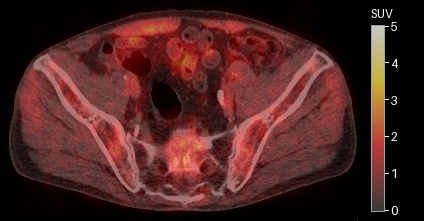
PET/CT with FDG, axial slice; PET fused with CT.
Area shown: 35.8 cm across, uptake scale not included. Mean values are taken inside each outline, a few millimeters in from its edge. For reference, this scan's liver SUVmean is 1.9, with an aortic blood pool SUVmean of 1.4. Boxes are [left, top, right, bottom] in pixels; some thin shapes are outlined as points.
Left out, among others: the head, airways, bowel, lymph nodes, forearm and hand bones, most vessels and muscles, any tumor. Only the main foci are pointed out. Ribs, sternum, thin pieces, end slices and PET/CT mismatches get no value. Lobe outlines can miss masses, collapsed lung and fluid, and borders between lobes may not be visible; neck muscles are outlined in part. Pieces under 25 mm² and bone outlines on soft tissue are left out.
Pelvic level.
Right iliac artery: [124, 73, 134, 81]. Left iliac vein: [224, 85, 233, 106]. The right iliac vein is at [129, 82, 139, 98]. Left gluteus maximus, outline 317,150 328,151 330,161 308,172 280,179 254,195 241,196 267,165, SUVmean about 0.6. Right gluteus maximus [32, 151, 128, 196]: SUVmean about 0.6. Left gluteus medius outline 335,83 340,83 343,88 343,106 336,135 322,143 297,147 263,159 266,148 283,131 323,106: SUVmean about 0.9. The right gluteus medius is at [21, 85, 99, 156], SUVmean about 0.9. The left gluteus minimus is at outline 324,70 330,71 333,79 322,99 290,126 275,129 303,101 315,77, SUVmean about 0.9. The right gluteus minimus is at outline 37,74 46,80 57,99 86,128 88,135 70,129 50,112 33,82, SUVmean about 0.8. Left iliopsoas, [230, 51, 308, 115], SUVmean about 0.9. Right iliopsoas [60, 56, 126, 113]: SUVmean about 0.8. The left ilium is at outline 314,51 325,54 331,60 331,66 314,77 302,101 268,133 253,170 234,192 229,187 230,165 235,155 238,128 283,92, SUVmean about 1.3. Right ilium, outline 44,54 48,54 71,77 93,105 119,122 136,177 131,189 121,183 92,131 64,106 49,77 33,67 35,60, SUVmean about 1.3. Sacrum, [126, 128, 237, 204], SUVmean about 1.0.